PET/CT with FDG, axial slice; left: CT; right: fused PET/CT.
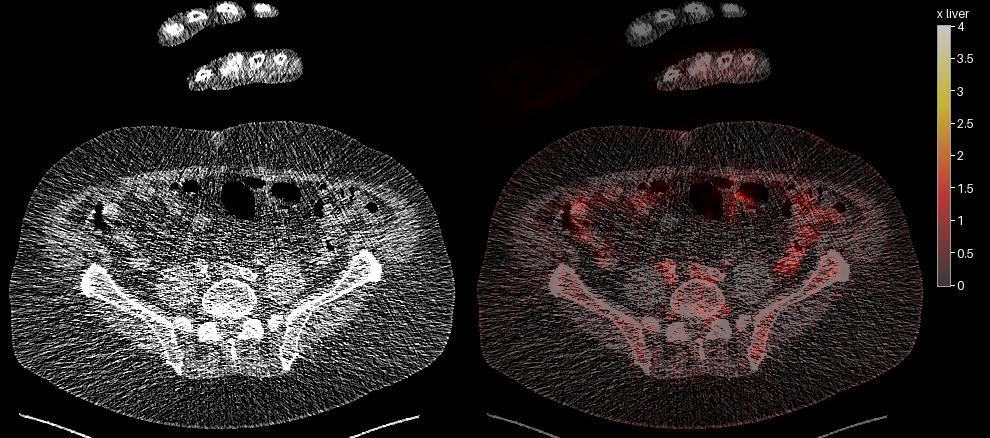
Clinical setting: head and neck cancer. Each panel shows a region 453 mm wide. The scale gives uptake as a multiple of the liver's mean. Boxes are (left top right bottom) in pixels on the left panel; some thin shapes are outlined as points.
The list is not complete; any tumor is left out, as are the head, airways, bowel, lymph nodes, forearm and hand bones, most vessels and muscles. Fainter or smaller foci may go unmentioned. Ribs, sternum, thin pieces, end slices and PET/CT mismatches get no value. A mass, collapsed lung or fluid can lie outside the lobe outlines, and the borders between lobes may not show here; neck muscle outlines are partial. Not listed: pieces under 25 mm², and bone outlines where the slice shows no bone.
Pelvic level.
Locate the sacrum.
At (174 317 193 333) and (267 314 282 329) and (198 323 213 331) and (250 320 260 326).
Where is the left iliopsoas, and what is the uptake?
At (264 260 317 303) and (333 260 349 282); mean uptake 0.1 times the liver's.
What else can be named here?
Right common iliac vein: (196 272 209 283)
Left iliac vein: (219 263 240 277); mean uptake 0.7 times the liver's
Right psoas: (156 267 194 305); mean uptake 0.1 times the liver's
Left ilium: outline 361,249 370,251 380,263 382,271 378,281 358,286 316,309 300,331 297,356 284,371 280,349 290,311 330,291; mean uptake 0.5 times the liver's
Left deep back muscles: (241 344 275 376); mean uptake 0.2 times the liver's
Right iliacus: (130 293 152 306)
Right gluteus medius: outline 95,303 114,307 145,323 160,347 158,353 142,348 105,323 93,308; mean uptake 0.2 times the liver's
Right iliac artery: (195 260 208 272)
Right deep back muscles: (187 343 228 377); mean uptake 0.2 times the liver's
Vertebra: (202 280 255 316) and (240 327 257 337) and (204 330 219 339) and (231 346 234 355); mean uptake 0.4 times the liver's
Right ilium: outline 92,263 105,268 114,283 129,297 171,323 175,342 183,354 181,374 167,362 161,343 145,322 109,302 83,293 79,286 81,275; mean uptake 0.4 times the liver's
Left gluteus medius: (301 286 369 346); mean uptake 0.1 times the liver's
Left iliac artery: (240 267 257 280)